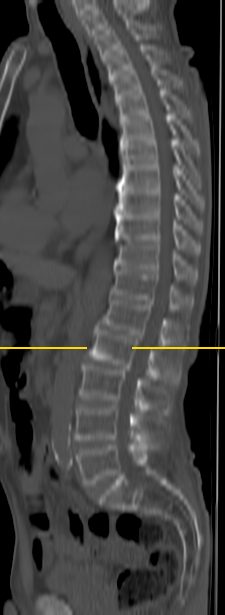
Sagittal CT along the spine; the yellow line, broken over the vertebra, marks the level of the next picture.
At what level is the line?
Level: L2.
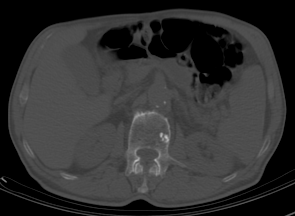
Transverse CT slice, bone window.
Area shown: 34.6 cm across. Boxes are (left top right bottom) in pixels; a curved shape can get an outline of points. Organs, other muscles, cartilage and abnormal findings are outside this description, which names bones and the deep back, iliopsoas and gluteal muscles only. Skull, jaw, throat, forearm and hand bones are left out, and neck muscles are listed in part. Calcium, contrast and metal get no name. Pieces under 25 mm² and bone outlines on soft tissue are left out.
| Structure | Location |
|---|---|
| part of L1 | (138 180 146 192) and (134 163 141 173) and (149 165 157 174) |
| L2 vertebra | (125 111 183 175) |
| left 11th rib | (259 139 269 155) |
| left 12th rib | (223 173 236 181) |
| right 10th rib | (20 94 26 101) |
| right 11th rib | (23 141 32 156) |
| right 12th rib | (61 173 76 179) |
| left deep back muscles | (151 168 214 198) |
| right deep back muscles | (80 168 136 196) |
| left psoas | (172 130 184 157) |
| right psoas | (113 127 122 154) |